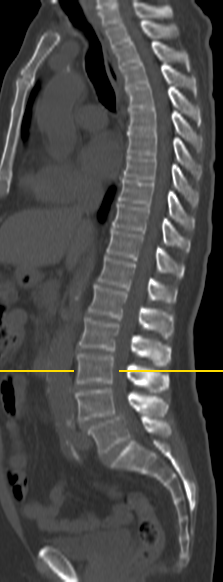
Sagittal CT along the spine; the yellow line, broken over the vertebra, marks the level of the next picture.
Level: L3.
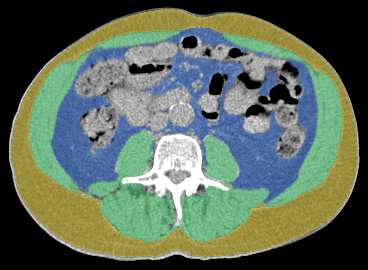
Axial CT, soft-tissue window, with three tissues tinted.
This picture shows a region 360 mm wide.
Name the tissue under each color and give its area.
Blue: visceral fat, 136 cm²
Yellow: subcutaneous fat, 180 cm²
Green: skeletal muscle, 166 cm²